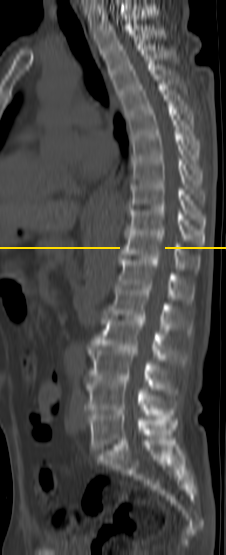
Sagittal CT along the spine; the yellow line, broken over the vertebra, marks the level of the next picture.
The line runs through the body of T11.
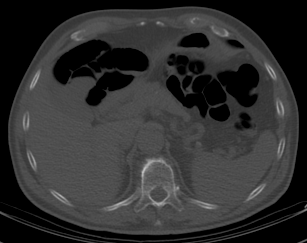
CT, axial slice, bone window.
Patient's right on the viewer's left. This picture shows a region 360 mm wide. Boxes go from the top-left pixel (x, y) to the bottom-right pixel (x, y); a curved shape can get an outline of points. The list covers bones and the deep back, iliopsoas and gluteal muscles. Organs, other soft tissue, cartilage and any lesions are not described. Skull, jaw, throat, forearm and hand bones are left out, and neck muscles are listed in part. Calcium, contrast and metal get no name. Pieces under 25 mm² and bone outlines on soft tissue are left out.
T11 vertebra: (134, 158) to (182, 211). Left 7th rib at (265, 63) to (276, 79). Left 8th rib at (276, 99) to (283, 116). Left 9th rib: (277, 139) to (284, 158). The left 10th rib is at (245, 184) to (265, 201). The left 11th rib is at (177, 188) to (217, 209). Right 7th rib at (30, 70) to (39, 89). Right 8th rib: (23, 112) to (28, 130). The right 9th rib is at (27, 151) to (36, 170). Right 10th rib: (50, 189) to (71, 205). Right 11th rib: (103, 189) to (139, 210). Left deep back muscles at (163, 206) to (208, 224). The right deep back muscles are at (107, 208) to (154, 223).